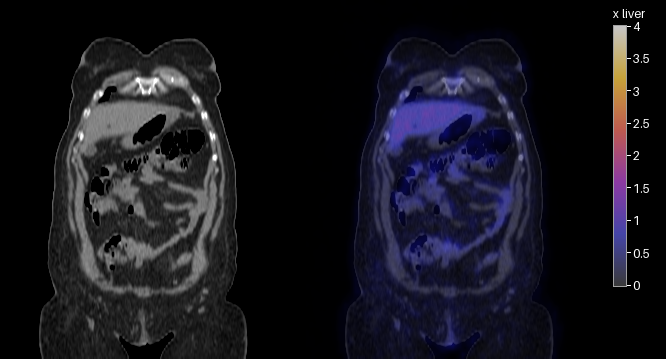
[18F]FDG PET/CT, coronal view; left: CT; right: fused PET/CT.
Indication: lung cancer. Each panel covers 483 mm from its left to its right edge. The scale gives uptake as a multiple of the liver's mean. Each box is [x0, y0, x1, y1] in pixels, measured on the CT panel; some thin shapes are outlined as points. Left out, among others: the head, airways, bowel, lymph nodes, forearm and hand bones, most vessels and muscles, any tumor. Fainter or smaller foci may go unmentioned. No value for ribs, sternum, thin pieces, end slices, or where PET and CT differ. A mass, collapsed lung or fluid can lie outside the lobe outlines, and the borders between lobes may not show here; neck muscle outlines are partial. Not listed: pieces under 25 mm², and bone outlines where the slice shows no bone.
The plane lies in the front part of the trunk.
The gallbladder is at [84, 144, 95, 155]. Liver [84, 103, 167, 149]: here 0.9 times the whole liver's mean. The right middle lobe is at [103, 91, 109, 99]. Stomach [123, 109, 178, 149]: mean uptake 0.4 times the liver's. Sternum: [137, 78, 156, 93]. The right ribs are at [94, 91, 101, 99] and [84, 109, 89, 115] and [78, 131, 82, 139]. Left ribs at [192, 97, 199, 102] and [201, 112, 206, 118] and [210, 131, 214, 139] and [213, 153, 216, 158].